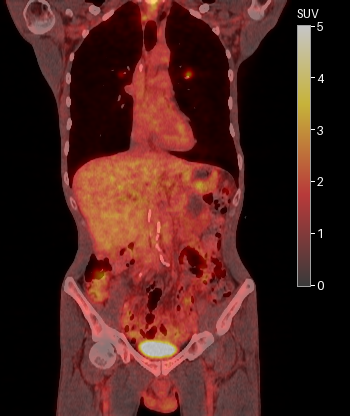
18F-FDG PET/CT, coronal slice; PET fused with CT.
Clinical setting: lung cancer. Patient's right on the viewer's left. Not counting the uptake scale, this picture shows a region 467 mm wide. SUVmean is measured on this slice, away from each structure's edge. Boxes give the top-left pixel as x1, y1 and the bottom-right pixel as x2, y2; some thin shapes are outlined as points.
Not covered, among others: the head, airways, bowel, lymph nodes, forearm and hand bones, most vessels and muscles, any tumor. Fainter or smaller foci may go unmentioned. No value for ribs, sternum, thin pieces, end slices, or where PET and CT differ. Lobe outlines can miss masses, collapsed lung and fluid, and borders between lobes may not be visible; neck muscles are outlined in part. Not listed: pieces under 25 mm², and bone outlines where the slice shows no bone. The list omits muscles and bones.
The plane lies in the middle of the trunk.
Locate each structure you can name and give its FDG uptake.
Outlined structures:
- Urinary bladder: x1=138 y1=341 x2=178 y2=359; peak over SUV 5, where the scale ends
- Gallbladder: x1=109 y1=240 x2=117 y2=252
- Liver: x1=72 y1=152 x2=192 y2=258; SUVmean about 2.4
- Left lower lobe: x1=170 y1=107 x2=237 y2=183; SUVmean about 0.4
- Right lower lobe: x1=67 y1=114 x2=131 y2=183; SUVmean about 0.4
- Right middle lobe: x1=70 y1=88 x2=132 y2=123; SUVmean about 0.4
- Left upper lobe: x1=165 y1=4 x2=228 y2=125 and x1=161 y1=13 x2=164 y2=18; SUVmean about 0.4
- Right upper lobe: x1=70 y1=2 x2=141 y2=95; SUVmean about 0.4
- Pancreas: x1=169 y1=187 x2=186 y2=209; SUVmean about 1.9
- Stomach: x1=180 y1=163 x2=217 y2=237; SUVmean about 1.8
- Myocardium: outline 172,111 186,114 195,131 197,141 189,151 174,151 173,149 162,147 154,138 156,133 161,141 177,148 186,148 191,143 192,137 189,129 177,115 170,113; SUVmean about 1.4
- Left atrium: x1=152 y1=112 x2=168 y2=132 and x1=145 y1=97 x2=151 y2=110
- Right atrium: x1=131 y1=107 x2=151 y2=138; SUVmean about 1.8
- Left ventricle: x1=157 y1=114 x2=191 y2=147; SUVmean about 2.0
- Aorta: x1=148 y1=193 x2=159 y2=243 and x1=151 y1=47 x2=169 y2=65; SUVmean about 1.9
- Left common iliac artery: x1=160 y1=253 x2=168 y2=265
- Left external iliac artery: x1=193 y1=313 x2=197 y2=319
- Right iliac artery: x1=135 y1=268 x2=146 y2=284 and x1=123 y1=302 x2=127 y2=314
- Left iliac vein: x1=148 y1=257 x2=162 y2=271
- Left external iliac vein: x1=192 y1=320 x2=198 y2=331
- Right external iliac vein: x1=121 y1=315 x2=125 y2=325
- Inferior vena cava: x1=128 y1=133 x2=149 y2=158 and x1=137 y1=197 x2=147 y2=246; SUVmean about 1.6
- Pulmonary artery: x1=145 y1=71 x2=170 y2=89; SUVmean about 1.9